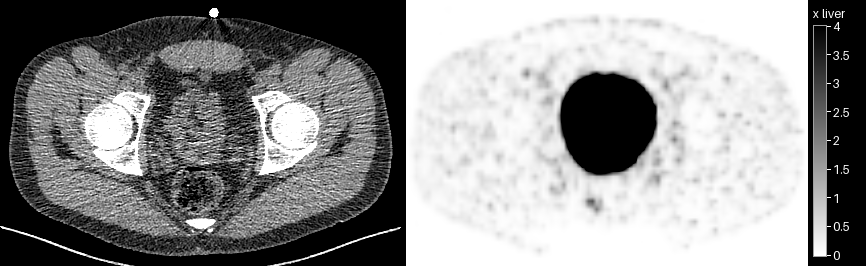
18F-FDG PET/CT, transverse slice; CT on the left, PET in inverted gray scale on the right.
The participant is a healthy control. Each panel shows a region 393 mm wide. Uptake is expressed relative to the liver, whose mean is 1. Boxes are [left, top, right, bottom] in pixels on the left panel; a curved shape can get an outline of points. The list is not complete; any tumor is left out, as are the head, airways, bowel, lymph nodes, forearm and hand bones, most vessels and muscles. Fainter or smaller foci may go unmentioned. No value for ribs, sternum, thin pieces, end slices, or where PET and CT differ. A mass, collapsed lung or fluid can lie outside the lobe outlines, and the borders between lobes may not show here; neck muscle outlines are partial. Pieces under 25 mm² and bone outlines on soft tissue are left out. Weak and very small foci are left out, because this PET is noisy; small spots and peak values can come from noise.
The slice passes through the pelvis.
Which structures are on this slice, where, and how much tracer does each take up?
On this slice:
- Left external iliac or femoral artery: [271, 63, 281, 74]
- Right external iliac or femoral artery: [117, 64, 127, 74]
- Left external iliac or femoral vein: [256, 70, 272, 86]
- Right external iliac or femoral vein: [126, 70, 144, 86]
- Left gluteus maximus: [225, 155, 369, 237]; mean uptake 0.2 times the liver's
- Right gluteus maximus: [37, 158, 175, 236]; mean uptake 0.2 times the liver's
- Left gluteus medius: [328, 92, 370, 165]; mean uptake 0.2 times the liver's
- Right gluteus medius: [26, 84, 64, 165]; mean uptake 0.3 times the liver's
- Left gluteus minimus: [316, 90, 344, 156]; mean uptake 0.3 times the liver's
- Right gluteus minimus: outline 62,118 68,120 76,139 90,152 91,159 79,156 66,145 57,128 57,121; mean uptake 0.4 times the liver's
- Left iliopsoas: [276, 56, 322, 94]; mean uptake 0.2 times the liver's
- Right iliopsoas: [85, 60, 118, 91]; mean uptake 0.2 times the liver's
- Left ilium and acetabulum: [251, 90, 315, 174]; mean uptake 0.5 times the liver's
- Right ilium and acetabulum: [94, 92, 150, 176]; mean uptake 0.3 times the liver's
- Sacrum: [186, 218, 215, 231]
- Left femur: [271, 101, 319, 148]; mean uptake 0.1 times the liver's
- Right femur: [84, 102, 132, 149]; mean uptake 0.2 times the liver's
There is increased uptake at [153, 71, 250, 175] (peak above 4 times the liver's mean, the top of the scale).